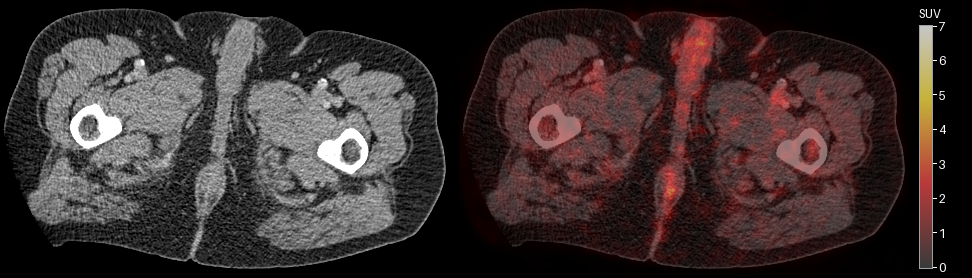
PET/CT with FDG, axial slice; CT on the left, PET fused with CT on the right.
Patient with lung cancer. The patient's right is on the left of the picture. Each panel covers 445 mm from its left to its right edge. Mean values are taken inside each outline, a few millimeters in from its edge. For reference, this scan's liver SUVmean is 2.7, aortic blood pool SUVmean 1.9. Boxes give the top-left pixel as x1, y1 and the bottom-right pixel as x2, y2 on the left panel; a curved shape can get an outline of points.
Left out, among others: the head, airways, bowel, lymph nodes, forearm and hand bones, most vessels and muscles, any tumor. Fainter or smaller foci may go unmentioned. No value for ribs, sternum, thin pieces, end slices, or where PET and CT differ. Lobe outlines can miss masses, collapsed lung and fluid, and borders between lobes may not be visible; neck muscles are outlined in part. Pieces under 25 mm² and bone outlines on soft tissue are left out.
Upper thighs.
| Structure | Location | Uptake |
|---|---|---|
| left gluteus maximus | x1=261 y1=187 x2=388 y2=246 | SUVmean 0.5 |
| right gluteus maximus | x1=40 y1=163 x2=134 y2=219 | SUVmean 0.5 |
| left femur | x1=318 y1=128 x2=367 y2=173 | SUVmean 1.1 |
| right femur | x1=70 y1=104 x2=121 y2=148 | SUVmean 1.1 |